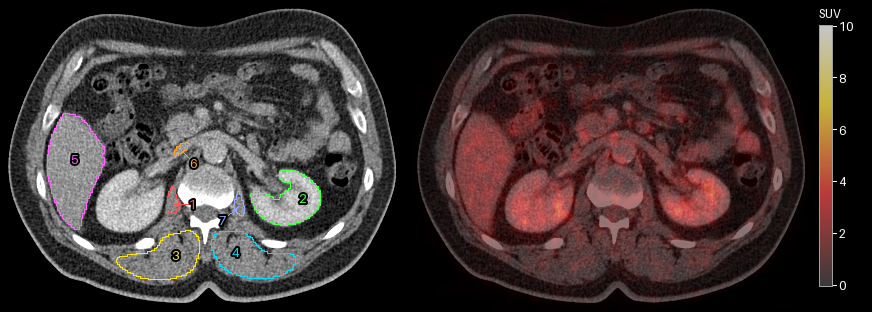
[18F]FDG PET/CT, transverse slice; CT on the left, PET fused with CT on the right.
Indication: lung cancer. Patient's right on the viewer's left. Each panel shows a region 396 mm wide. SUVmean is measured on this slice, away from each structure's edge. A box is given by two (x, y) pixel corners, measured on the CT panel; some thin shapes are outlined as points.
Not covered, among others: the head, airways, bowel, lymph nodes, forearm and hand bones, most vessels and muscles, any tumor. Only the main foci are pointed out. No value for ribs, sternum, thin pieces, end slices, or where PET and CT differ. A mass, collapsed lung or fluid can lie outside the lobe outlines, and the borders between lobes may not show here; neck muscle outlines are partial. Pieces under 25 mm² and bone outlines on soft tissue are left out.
The slice passes through the abdomen.
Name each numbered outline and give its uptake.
1: right psoas muscle
2: left kidney, mean SUV 2.8
3: right paraspinal muscles, mean SUV 0.8
4: left paraspinal muscles, mean SUV 0.8
5: liver, mean SUV 2.0
6: IVC
7: left psoas muscle
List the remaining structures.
Right kidney: (96, 170)-(164, 232); mean SUV 2.6
Pancreas: (167, 113)-(203, 142); mean SUV 1.6
Aorta: (204, 140)-(227, 162); mean SUV 1.5
Vertebra: (178, 185)-(233, 207) and (191, 218)-(219, 243)
Right ribs: (43, 106)-(56, 125) and (37, 173)-(44, 195) and (73, 234)-(92, 249) and (136, 239)-(152, 247)
Left ribs: (348, 82)-(361, 92) and (353, 110)-(364, 132) and (365, 168)-(372, 189) and (325, 222)-(343, 238) and (262, 240)-(286, 247)
On PET there is increased uptake at (265, 208)-(271, 213) and (301, 187)-(305, 199), in or next to the left kidney (brightest of these: SUV up to 5.0 here). Increased uptake in or close to the right kidney lies at (147, 202)-(152, 215); SUV up to 5.0 here.